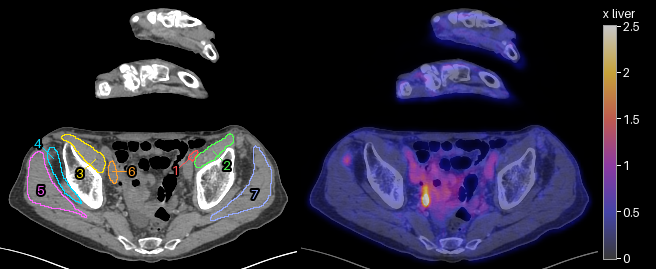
18F-FDG PET/CT, axial view; left: CT; right: fused PET/CT.
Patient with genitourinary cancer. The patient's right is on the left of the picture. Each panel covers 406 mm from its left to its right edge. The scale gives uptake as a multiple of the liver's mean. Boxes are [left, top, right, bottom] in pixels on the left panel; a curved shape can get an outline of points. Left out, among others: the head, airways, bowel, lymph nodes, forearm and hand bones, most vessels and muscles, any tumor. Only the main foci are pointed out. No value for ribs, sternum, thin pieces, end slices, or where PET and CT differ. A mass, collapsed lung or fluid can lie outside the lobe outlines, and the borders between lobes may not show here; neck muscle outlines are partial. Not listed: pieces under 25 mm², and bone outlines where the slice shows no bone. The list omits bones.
Pelvic level.
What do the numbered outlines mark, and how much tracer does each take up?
1: left iliac artery
2: left iliopsoas, mean uptake 0.3 times the liver's
3: right iliopsoas, mean uptake 0.3 times the liver's
4: right gluteus minimus, mean uptake 0.3 times the liver's
5: right gluteus medius, mean uptake 0.3 times the liver's
6: right iliac vein, mean uptake 1.0 times the liver's
7: left gluteus medius, mean uptake 0.3 times the liver's
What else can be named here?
Right iliac artery: [102, 146, 112, 161]
Left iliac vein: [183, 160, 192, 178]; mean uptake 1.0 times the liver's
Left gluteus maximus: outline 260,207 253,218 237,227 188,250 182,251 178,248 178,245 186,238 207,226; mean uptake 0.2 times the liver's
Right gluteus maximus: outline 33,203 66,213 111,233 122,248 116,250 89,236 62,227 38,212; mean uptake 0.3 times the liver's
Left gluteus minimus: outline 240,147 244,147 248,152 247,176 237,193 224,205 219,206 220,201 237,178; mean uptake 0.3 times the liver's
There is also increased uptake at [121, 188, 127, 205] (peak above 2.5 times the liver's mean, the top of the scale).